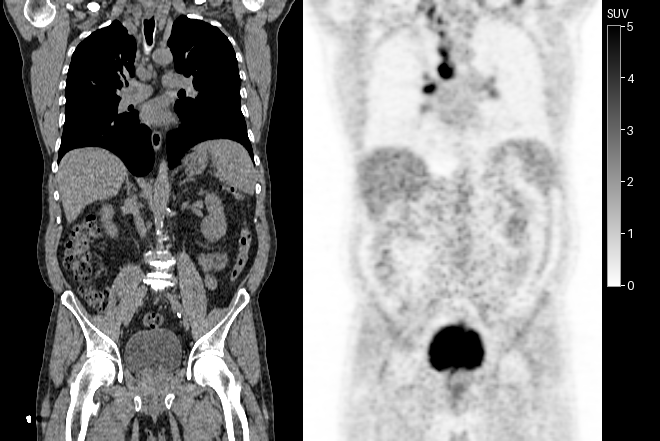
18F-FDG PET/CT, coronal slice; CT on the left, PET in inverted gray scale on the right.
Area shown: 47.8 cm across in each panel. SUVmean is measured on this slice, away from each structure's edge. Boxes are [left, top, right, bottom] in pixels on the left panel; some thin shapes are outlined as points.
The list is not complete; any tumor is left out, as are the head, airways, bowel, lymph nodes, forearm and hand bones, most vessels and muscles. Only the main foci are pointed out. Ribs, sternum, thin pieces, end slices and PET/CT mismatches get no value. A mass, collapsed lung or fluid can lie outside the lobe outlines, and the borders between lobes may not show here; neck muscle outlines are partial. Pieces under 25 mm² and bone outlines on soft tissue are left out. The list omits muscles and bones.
The plane lies in the middle of the trunk.
The left adrenal gland is at [179, 178, 191, 185]. Right adrenal gland at [123, 176, 134, 196]. Urinary bladder, [124, 328, 180, 371], peak above SUV 5, the top of the scale. The left kidney is at [201, 195, 225, 241] and [199, 191, 203, 194], SUVmean 1.8, similar to the liver. The right kidney is at [100, 206, 116, 237]. Liver [57, 148, 127, 222]: SUVmean 1.9. The left lower lobe is at [166, 105, 252, 166], SUVmean 0.4, well below the liver. The right lower lobe is at [58, 107, 153, 175], SUVmean 0.4, well below the liver. Right middle lobe at [89, 99, 118, 112]. Left upper lobe [168, 17, 239, 115]: SUVmean 0.3, well below the liver. Right upper lobe [65, 21, 134, 113]: SUVmean 0.4, well below the liver. Spleen, [198, 139, 254, 194], SUVmean 1.7, similar to the liver. The stomach is at [183, 146, 207, 175], SUVmean 1.3, below the liver. The left thyroid lobe is at [156, 15, 158, 18]. The right thyroid lobe is at [136, 8, 140, 16]. The left atrium is at [140, 99, 170, 125], SUVmean 1.3, below the liver. Aorta, [152, 161, 168, 232] and [152, 49, 172, 63], SUVmean 1.6, below the liver. The left iliac vein is at outline 162,291 168,291 177,297 182,312 187,317 189,323 188,329 185,329 183,326 182,313 177,309 173,309 170,300, SUVmean 1.3, below the liver. Right iliac vein outline 141,283 144,283 146,287 144,296 138,302 127,324 123,324 124,315 128,311 133,295: SUVmean 1.3, below the liver. The inferior vena cava is at [129, 195, 145, 237]. The pulmonary artery is at [124, 83, 151, 104] and [162, 75, 194, 95], SUVmean 1.4, below the liver.
Focal uptake in the chest, near the midline, next to the right upper lobe, at [134, 47, 150, 80]: peak above SUV 5, the top of the scale. There is a focus of increased uptake in the chest, right of the midline, next to the pulmonary artery and the right upper lobe (peak above SUV 5, the top of the scale), at [119, 84, 131, 93]. A focus of increased uptake lies in the lower neck or upper chest, right of the midline, at [123, 6, 131, 20]; peak SUV 4.5 in this picture. There is a focus of increased uptake in the chest, right of the midline (peak SUV 3.9 in this picture), at [135, 32, 141, 37]. Focal uptake at the level of the lower neck, 11 cm left of the midline, at [211, 0, 218, 5]: peak SUV 3.5 in this picture.